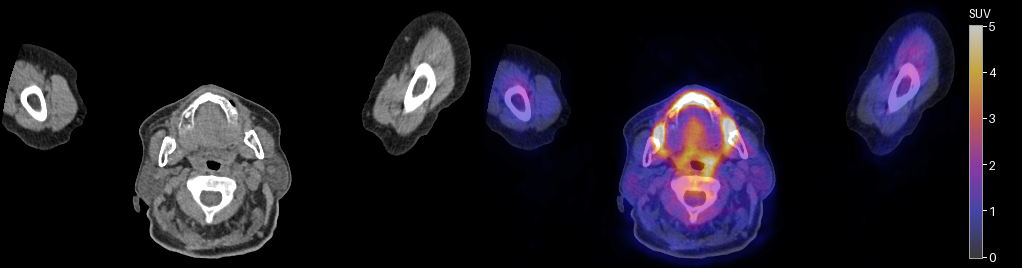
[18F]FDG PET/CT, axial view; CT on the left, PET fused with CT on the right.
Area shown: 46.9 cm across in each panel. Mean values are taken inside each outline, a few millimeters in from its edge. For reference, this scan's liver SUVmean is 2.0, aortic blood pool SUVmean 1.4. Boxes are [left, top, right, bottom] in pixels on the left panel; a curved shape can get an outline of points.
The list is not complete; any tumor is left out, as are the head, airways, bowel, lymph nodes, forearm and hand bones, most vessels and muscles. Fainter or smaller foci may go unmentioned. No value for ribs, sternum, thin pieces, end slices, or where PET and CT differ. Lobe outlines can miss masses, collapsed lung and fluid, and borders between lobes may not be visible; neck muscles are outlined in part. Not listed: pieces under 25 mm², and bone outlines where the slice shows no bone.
Level of the upper cervical spine.
Structures:
- Left humerus: [404, 62, 435, 113]; SUVmean 1.6
- Right humerus: [21, 84, 46, 121]; SUVmean 1.4
- Cervical vertebra: [189, 176, 236, 222]
Increased uptake at the level of the upper neck, over 4 cm in front of the spine, near the midline covers [167, 90, 255, 180] (peak above SUV 5, the top of the scale). There is a focus of increased uptake at the level of the upper neck, near the midline, next to the spine (peak SUV 3.6 in this picture), at [200, 190, 222, 199]. At the edge of a vertebra, degenerative change or muscle can take up FDG; infection, inflammation or a tumor can look the same.